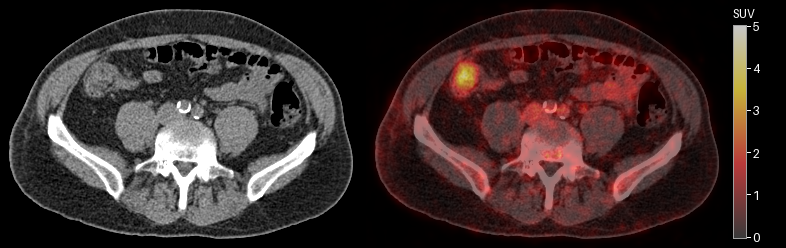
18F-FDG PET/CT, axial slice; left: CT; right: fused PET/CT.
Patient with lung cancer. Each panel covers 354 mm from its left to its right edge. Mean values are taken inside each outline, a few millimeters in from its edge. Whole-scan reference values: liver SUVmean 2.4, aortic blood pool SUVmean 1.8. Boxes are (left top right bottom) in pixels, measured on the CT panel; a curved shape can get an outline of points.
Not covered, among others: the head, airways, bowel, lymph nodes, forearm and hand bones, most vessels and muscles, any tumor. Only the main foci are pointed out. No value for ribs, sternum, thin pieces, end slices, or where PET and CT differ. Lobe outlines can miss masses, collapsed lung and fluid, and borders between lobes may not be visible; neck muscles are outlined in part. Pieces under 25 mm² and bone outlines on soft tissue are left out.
Level of the iliac crests.
Anatomy and uptake:
Left common iliac artery: (191 106 204 118)
Right common iliac artery: (177 99 190 112)
Right common iliac vein: (160 109 170 120)
Left deep back muscles: (190 186 242 223); SUVmean 0.6
Right deep back muscles: (126 178 176 220); SUVmean 0.6
Left gluteus medius: (273 164 306 191)
Right gluteus medius: outline 49,146 59,147 84,162 101,179 101,188 88,185 65,168 51,155; SUVmean 0.4
Left psoas: (216 107 255 152); SUVmean 0.6
Right psoas: (117 102 156 149); SUVmean 0.5
Right iliacus: (91 147 118 161)
Left ilium: outline 310,132 315,132 315,146 310,154 274,178 264,192 250,202 246,187 251,176 289,155; SUVmean 1.1
Right ilium: outline 49,115 59,116 70,137 82,149 104,159 121,173 122,191 118,198 109,194 102,178 85,161 49,137; SUVmean 1.0
Vertebra: outline 162,132 172,133 179,141 210,139 215,144 216,161 232,170 232,177 217,175 205,180 196,172 185,190 185,206 180,208 180,187 172,171 163,175 136,168 153,157 157,135; SUVmean 1.2